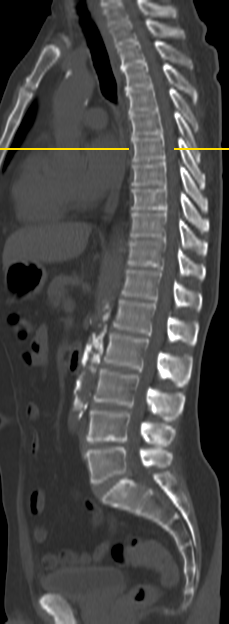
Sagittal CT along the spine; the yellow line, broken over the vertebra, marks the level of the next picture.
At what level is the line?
The line runs through the body of T7.
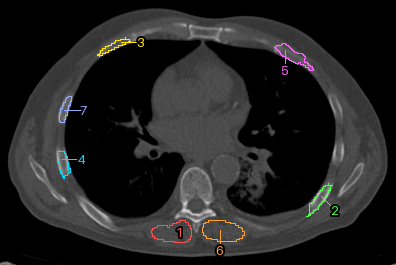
Transverse CT slice, bone window.
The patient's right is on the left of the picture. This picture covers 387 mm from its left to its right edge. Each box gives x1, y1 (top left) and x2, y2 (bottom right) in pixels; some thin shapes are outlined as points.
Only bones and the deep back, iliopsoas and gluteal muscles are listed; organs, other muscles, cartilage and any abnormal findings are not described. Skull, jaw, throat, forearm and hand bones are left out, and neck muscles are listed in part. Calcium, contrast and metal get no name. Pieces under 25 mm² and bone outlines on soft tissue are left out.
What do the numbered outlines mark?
1: right deep back muscles
2: left 7th rib
3: right 4th rib
4: right 6th rib
5: left 4th rib
6: left deep back muscles
7: right 5th rib
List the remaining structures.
Part of T6: x1=192 y1=223 x2=199 y2=232
T7 vertebra: x1=174 y1=166 x2=215 y2=222
Left 5th rib: x1=329 y1=94 x2=342 y2=121
Left 6th rib: x1=333 y1=143 x2=342 y2=162
Left 8th rib: x1=235 y1=217 x2=247 y2=225
Right 7th rib: outline 80,197 105,214 119,229 108,229 95,221 83,209
Sternum: x1=186 y1=24 x2=222 y2=40
Left scapula: x1=339 y1=163 x2=363 y2=194
Right scapula: outline 30,157 43,168 49,182 65,201 56,198 36,176 30,165